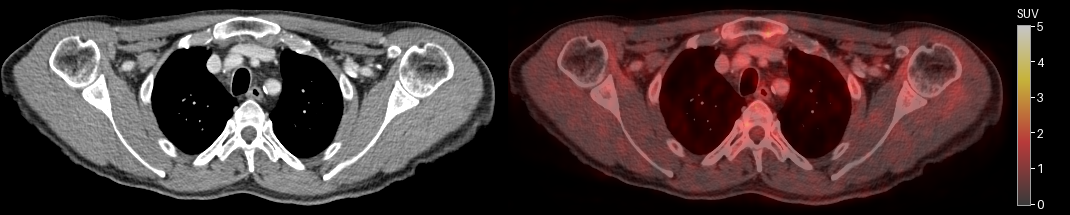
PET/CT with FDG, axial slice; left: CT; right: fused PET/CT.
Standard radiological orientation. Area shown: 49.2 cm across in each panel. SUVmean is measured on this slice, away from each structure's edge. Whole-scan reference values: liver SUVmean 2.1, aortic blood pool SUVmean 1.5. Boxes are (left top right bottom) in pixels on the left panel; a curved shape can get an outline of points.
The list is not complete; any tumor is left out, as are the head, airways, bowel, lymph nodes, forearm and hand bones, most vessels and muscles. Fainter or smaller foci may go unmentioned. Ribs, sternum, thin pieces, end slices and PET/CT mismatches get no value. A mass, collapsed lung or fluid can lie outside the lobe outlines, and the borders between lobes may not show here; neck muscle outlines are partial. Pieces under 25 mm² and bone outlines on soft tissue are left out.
The slice passes through the chest.
| Structure | Location | Uptake |
|---|---|---|
| left lower lobe | (289 148 313 156) | - |
| left upper lobe | (271 51 342 153) | SUVmean 0.5, well below the liver |
| right upper lobe | (152 48 236 153) | SUVmean 0.5, well below the liver |
| left deep back muscles | (255 151 279 176) | SUVmean 0.5 |
| right deep back muscles | (215 151 245 175) | SUVmean 0.7 |
| left humerus | (399 43 452 97) | SUVmean 0.6 |
| right humerus | (49 36 99 87) | SUVmean 0.5 |
| left scapula | outline 397,81 417,98 417,103 395,116 354,162 325,179 326,174 341,162 356,156 376,135 and (388 46 400 56) | SUVmean 1.1 |
| right scapula | outline 99,75 103,76 106,85 117,130 141,159 161,170 163,175 143,164 123,143 111,121 83,96 83,89 | SUVmean 1.0 |
| sternum | (215 17 276 38) | - |
| vertebrae (parts of two levels) | (234 100 263 123) and outline 238,124 248,124 241,127 239,131 240,138 246,145 251,145 257,136 257,128 254,125 260,125 260,133 273,147 276,160 271,160 262,147 241,146 240,144 221,160 218,156 221,147 234,136 and (244 150 253 170) | SUVmean 1.4 |
| right ribs | (178 36 189 47) and (141 74 153 103) and outline 230,120 233,122 233,129 216,154 205,163 196,164 197,157 213,144 and (160 140 176 155) | - |
| left ribs | (302 40 320 59) and (340 76 351 99) and outline 267,121 271,123 272,133 277,140 296,157 302,167 292,166 279,155 265,136 264,127 and (324 144 339 158) | - |